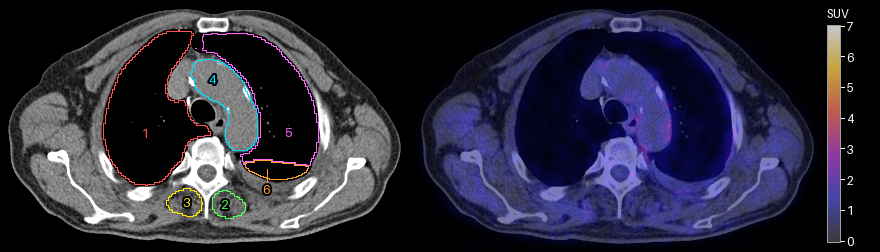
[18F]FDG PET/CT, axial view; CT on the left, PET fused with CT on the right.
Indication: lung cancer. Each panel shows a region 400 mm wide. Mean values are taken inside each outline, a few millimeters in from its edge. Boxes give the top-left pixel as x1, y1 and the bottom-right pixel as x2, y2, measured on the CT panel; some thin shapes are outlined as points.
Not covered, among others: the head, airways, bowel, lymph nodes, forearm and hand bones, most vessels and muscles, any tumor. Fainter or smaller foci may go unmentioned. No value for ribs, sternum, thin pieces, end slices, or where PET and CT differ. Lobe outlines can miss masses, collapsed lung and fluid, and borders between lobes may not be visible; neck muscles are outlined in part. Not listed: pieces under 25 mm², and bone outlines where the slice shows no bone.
Chest.
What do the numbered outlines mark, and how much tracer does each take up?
1: right upper lobe, SUVmean 0.4
2: left deep back muscles, SUVmean 0.9
3: right deep back muscles, SUVmean 0.9
4: aorta, SUVmean 1.2
5: left upper lobe, SUVmean 0.5
6: left lower lobe, SUVmean 0.8
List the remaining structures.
Left scapula: outline 349,158 362,158 364,163 361,167 350,170 345,183 311,216 302,216 297,227 282,227 284,221 309,213 342,184
Right scapula: outline 60,150 67,154 71,178 97,206 110,213 128,212 133,218 107,216 95,222 85,220 94,212 90,200 72,184 65,165 48,157 50,152
Sternum: x1=197 y1=18 x2=228 y2=32
Vertebrae (parts of two levels): x1=195 y1=137 x2=219 y2=147 and outline 217,145 222,148 222,176 227,182 208,197 205,215 202,193 187,182 179,185 174,185 174,182 191,172 192,151 210,151; SUVmean 1.2
Right ribs: x1=172 y1=153 x2=189 y2=175 and x1=100 y1=154 x2=116 y2=181 and x1=129 y1=186 x2=153 y2=199
Left ribs: x1=319 y1=106 x2=328 y2=148 and x1=225 y1=154 x2=234 y2=169 and x1=289 y1=177 x2=314 y2=198